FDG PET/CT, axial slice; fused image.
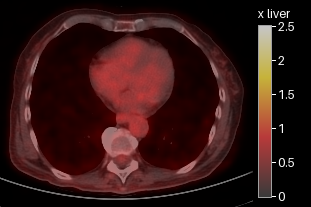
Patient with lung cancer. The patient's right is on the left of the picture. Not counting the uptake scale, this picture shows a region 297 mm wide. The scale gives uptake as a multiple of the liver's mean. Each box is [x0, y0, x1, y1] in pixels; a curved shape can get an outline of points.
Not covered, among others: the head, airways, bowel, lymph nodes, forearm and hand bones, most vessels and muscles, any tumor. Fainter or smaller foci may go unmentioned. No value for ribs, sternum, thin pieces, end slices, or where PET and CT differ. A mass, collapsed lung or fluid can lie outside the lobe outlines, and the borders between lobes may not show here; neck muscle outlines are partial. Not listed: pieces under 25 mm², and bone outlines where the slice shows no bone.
The slice passes through the chest.
On this slice:
- Left lower lobe: [140, 85, 218, 168]; mean uptake 0.2 times the liver's
- Right lower lobe: [31, 86, 114, 173]; mean uptake 0.3 times the liver's
- Right middle lobe: [32, 23, 122, 94]; mean uptake 0.2 times the liver's
- Left upper lobe: outline 155,28 171,28 192,42 207,59 215,85 192,85 173,94 177,67 172,53 162,41 153,36 138,34; mean uptake 0.1 times the liver's
- Myocardium: outline 153,48 166,50 175,66 172,91 161,101 156,98 165,90 170,74 168,63 161,55 153,56 145,68 130,78 136,64
- Left atrium: [117, 86, 155, 112]; mean uptake 0.7 times the liver's
- Right atrium: [87, 61, 127, 99]; mean uptake 0.7 times the liver's
- Left ventricle: [131, 55, 169, 97]; mean uptake 0.7 times the liver's
- Right ventricle: [106, 38, 152, 75]; mean uptake 0.6 times the liver's
- Aorta: [129, 117, 148, 136]; mean uptake 0.8 times the liver's
- Left deep back muscles: [127, 173, 163, 187]; mean uptake 0.3 times the liver's
- Right deep back muscles: [91, 174, 119, 189]; mean uptake 0.4 times the liver's
- Sternum: [112, 21, 137, 31]
- Vertebrae (parts of two levels): [104, 130, 136, 156] and [109, 162, 114, 166] and [108, 164, 137, 181]
- Right ribs: [54, 24, 66, 35] and [30, 57, 37, 75] and [25, 87, 30, 100] and [25, 108, 30, 122] and [31, 132, 38, 151] and [52, 169, 71, 179]
- Left ribs: [182, 29, 197, 44] and [211, 63, 217, 77] and [219, 89, 224, 102] and [215, 107, 220, 118] and [208, 127, 214, 144] and [176, 162, 194, 173]